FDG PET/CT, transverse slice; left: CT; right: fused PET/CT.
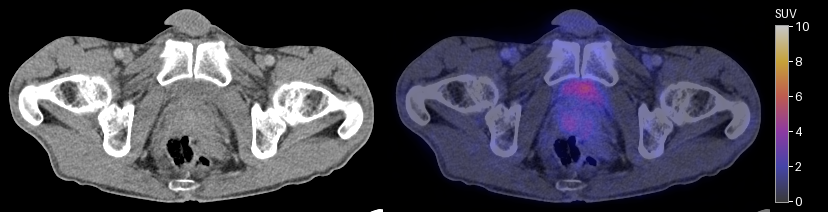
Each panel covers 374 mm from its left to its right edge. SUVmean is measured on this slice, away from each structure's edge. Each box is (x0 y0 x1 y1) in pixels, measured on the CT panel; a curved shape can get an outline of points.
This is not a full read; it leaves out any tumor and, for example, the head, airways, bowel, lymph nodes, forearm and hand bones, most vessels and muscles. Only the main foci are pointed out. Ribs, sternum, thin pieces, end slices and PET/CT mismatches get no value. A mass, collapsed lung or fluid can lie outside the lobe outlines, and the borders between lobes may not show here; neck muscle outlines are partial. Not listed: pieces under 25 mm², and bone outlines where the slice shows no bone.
The slice passes through the pelvis.
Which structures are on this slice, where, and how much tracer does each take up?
Outlined structures:
Urinary bladder: (172 83 218 119); peak SUV 5.0 in this picture
Left femoral artery: (265 55 275 64)
Right femoral artery: (114 49 122 57)
Left femoral vein: (255 55 264 62)
Right femoral vein: (125 52 131 59)
Left gluteus maximus: outline 323,140 341,140 345,143 344,153 327,164 268,184 216,194 206,191 206,183 211,178 265,165 288,152; SUVmean 0.6
Right gluteus maximus: outline 42,126 73,132 109,162 147,172 164,186 164,191 155,196 68,170 45,141 40,131; SUVmean 0.6
Left iliopsoas: (277 57 304 79); SUVmean 0.7
Right iliopsoas: (85 49 113 70); SUVmean 0.7
Left ischium: (251 103 288 157); SUVmean 0.8
Left pubic bone: (194 42 230 85); SUVmean 1.5
Right ischium: (98 103 133 156); SUVmean 0.8
Right pubic bone: (157 40 191 85); SUVmean 1.4
Coccyx or lowest sacrum: (174 180 193 190)
Left femur: (271 80 362 138); SUVmean 0.5
Right femur: (19 74 112 124); SUVmean 0.5
Increased uptake in or close to the urinary bladder lies at (189 83 204 93); peak SUV 5.0 in this picture.